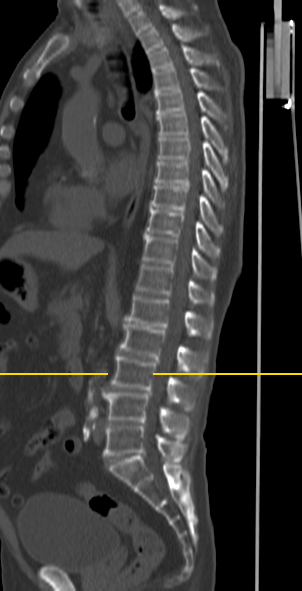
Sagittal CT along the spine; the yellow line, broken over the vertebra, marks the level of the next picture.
Level: L3.
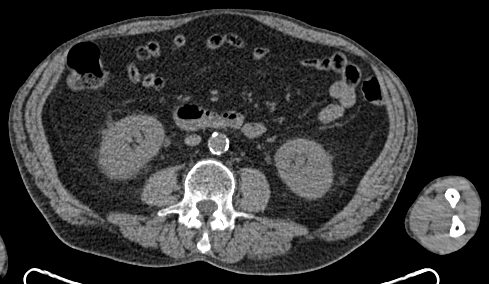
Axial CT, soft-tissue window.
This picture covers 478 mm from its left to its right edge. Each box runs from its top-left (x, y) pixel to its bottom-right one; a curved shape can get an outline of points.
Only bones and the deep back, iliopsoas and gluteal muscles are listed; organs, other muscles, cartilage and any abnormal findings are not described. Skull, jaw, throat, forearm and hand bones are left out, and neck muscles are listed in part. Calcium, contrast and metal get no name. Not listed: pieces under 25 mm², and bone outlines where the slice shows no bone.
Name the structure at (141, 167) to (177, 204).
Right psoas.
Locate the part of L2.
At (198, 234) to (210, 250) and (188, 216) to (199, 226) and (212, 219) to (222, 227).
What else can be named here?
Left deep back muscles: (214, 222) to (284, 260)
Right deep back muscles: (131, 219) to (194, 255)
Left psoas: (240, 168) to (268, 210)
L3 vertebra: (158, 161) to (251, 227)